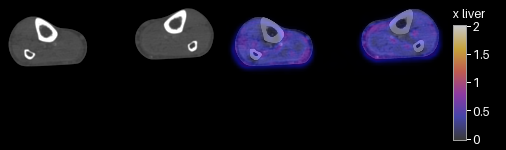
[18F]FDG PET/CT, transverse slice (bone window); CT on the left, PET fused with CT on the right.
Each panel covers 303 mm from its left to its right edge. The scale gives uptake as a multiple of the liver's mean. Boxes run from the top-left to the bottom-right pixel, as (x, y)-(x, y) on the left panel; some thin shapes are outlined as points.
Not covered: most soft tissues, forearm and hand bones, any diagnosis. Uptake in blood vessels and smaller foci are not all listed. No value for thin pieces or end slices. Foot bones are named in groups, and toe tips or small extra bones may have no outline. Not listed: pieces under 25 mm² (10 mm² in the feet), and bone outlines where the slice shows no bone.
Lower legs.
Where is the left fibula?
At (187, 40)-(197, 51).
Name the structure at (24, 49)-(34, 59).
Right fibula.
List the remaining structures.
Left tibia: (163, 10)-(186, 34); mean uptake 0.2 times the liver's
Right tibia: (34, 17)-(57, 42); mean uptake 0.2 times the liver's